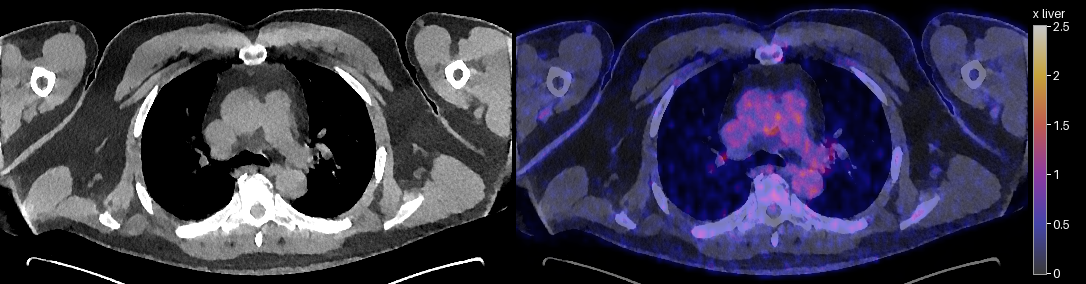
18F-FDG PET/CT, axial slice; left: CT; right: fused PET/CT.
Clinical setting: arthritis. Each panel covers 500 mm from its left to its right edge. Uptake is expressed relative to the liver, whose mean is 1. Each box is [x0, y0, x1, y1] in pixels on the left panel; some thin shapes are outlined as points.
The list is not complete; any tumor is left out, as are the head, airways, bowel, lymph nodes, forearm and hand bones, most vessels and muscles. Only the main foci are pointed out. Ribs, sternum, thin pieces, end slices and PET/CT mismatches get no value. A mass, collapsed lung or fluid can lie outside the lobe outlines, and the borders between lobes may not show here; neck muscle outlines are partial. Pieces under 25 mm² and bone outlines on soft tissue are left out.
Thoracic level.
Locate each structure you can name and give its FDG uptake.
Left lower lobe [293, 183, 357, 218]: mean uptake 0.2 times the liver's. Right lower lobe, [149, 176, 234, 221], mean uptake 0.3 times the liver's. The left upper lobe is at [287, 60, 375, 199], mean uptake 0.2 times the liver's. Right upper lobe, [141, 60, 229, 190], mean uptake 0.2 times the liver's. The aorta is at [221, 91, 261, 130] and [275, 168, 306, 199], mean uptake 0.8 times the liver's. Pulmonary artery [264, 92, 311, 168]: mean uptake 0.9 times the liver's. Left deep back muscles [264, 224, 302, 247]: mean uptake 0.3 times the liver's. Right deep back muscles [209, 224, 253, 250]: mean uptake 0.4 times the liver's. Left humerus, [445, 59, 470, 87], mean uptake 0.3 times the liver's. Right humerus, [29, 65, 54, 95], mean uptake 0.2 times the liver's. The left scapula is at outline 418,197 423,197 423,199 409,216 403,221 387,227 387,223 405,203, mean uptake 0.6 times the liver's. The right scapula is at [101, 214, 117, 227]. Sternum at [240, 43, 266, 63]. Vertebrae (parts of two levels) [222, 176, 294, 231] and [255, 237, 261, 245]: mean uptake 0.5 times the liver's. The right ribs are at outline 155,87 156,93 153,102 146,112 140,133 135,137 135,123 141,106 and [137, 184, 153, 213] and outline 235,194 239,206 219,227 191,237 177,233 179,226 199,223 223,210. Left ribs: [337, 67, 371, 105] and [375, 147, 385, 182] and outline 277,195 303,215 326,221 347,218 350,225 334,233 300,228 276,207.